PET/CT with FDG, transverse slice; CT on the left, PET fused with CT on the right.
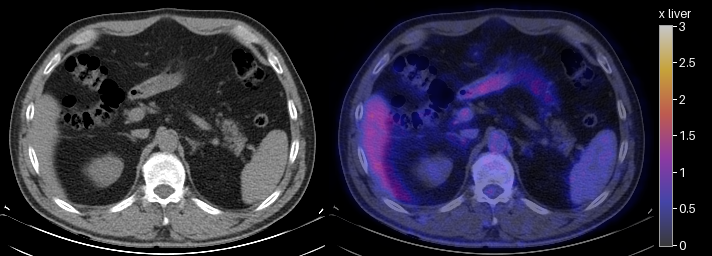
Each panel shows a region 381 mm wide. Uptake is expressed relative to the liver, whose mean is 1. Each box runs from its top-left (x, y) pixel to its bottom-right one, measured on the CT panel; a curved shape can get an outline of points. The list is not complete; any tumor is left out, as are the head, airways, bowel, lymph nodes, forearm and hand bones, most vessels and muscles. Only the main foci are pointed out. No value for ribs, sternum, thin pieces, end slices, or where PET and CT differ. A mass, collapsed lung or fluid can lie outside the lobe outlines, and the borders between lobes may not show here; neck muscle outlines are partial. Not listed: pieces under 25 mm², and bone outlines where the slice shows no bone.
Abdomen.
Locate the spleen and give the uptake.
At (241, 130) to (288, 203); mean uptake 0.6 times the liver's.
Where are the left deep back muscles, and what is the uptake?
At (169, 206) to (226, 234); mean uptake 0.2 times the liver's.
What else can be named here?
Inferior vena cava: (131, 129) to (148, 138)
Right kidney: (86, 154) to (123, 185)
Right deep back muscles: (96, 205) to (159, 233); mean uptake 0.3 times the liver's
Liver: (33, 94) to (64, 196); mean uptake on this slice 1.1 times the whole liver's mean
Stomach: (139, 60) to (185, 96); mean uptake 0.9 times the liver's
Aorta: (156, 127) to (178, 151); mean uptake 0.7 times the liver's
Right ribs: (44, 66) to (52, 73) and (27, 103) to (33, 119) and (29, 147) to (38, 172) and (55, 198) to (79, 213) and (111, 198) to (132, 211)
Portal and splenic vein: (127, 107) to (144, 120) and (194, 117) to (210, 129)
Left ribs: (270, 61) to (281, 71) and (289, 101) to (296, 119) and (290, 142) to (298, 161) and (257, 192) to (278, 209) and (195, 199) to (220, 214)
Right adrenal gland: (125, 134) to (135, 141)
Pancreas: (217, 118) to (247, 153); mean uptake 0.3 times the liver's
Left adrenal gland: (185, 138) to (201, 151)
Vertebra: (143, 156) to (183, 205); mean uptake 0.5 times the liver's